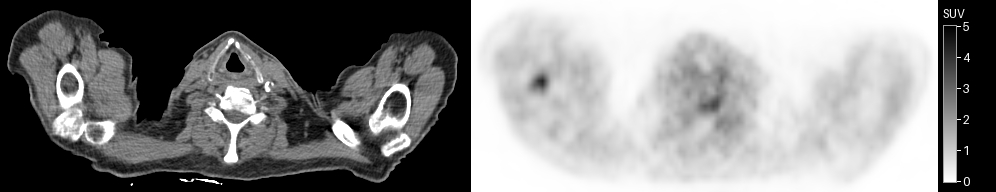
18F-FDG PET/CT, transverse slice; left: CT; right: PET, darker meaning more uptake.
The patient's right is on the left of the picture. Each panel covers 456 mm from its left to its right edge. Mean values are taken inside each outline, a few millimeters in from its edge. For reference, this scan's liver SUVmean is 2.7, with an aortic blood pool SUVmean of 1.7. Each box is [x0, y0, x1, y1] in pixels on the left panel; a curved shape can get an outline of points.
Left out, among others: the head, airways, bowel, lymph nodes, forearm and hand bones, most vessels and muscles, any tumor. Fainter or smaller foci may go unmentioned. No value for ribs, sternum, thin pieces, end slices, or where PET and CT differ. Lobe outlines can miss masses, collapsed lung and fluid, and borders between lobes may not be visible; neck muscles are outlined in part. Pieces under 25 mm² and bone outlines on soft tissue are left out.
Level of the lower cervical spine.
The left deep back muscles (part) are at [239, 130, 268, 155], SUVmean 1.4. Right deep back muscles (part), [195, 125, 223, 149], SUVmean 1.2. The left clavicle is at [332, 119, 358, 146], SUVmean 1.0. The right clavicle is at [84, 121, 116, 142], SUVmean 0.8. The left humerus is at [369, 84, 410, 135], SUVmean 0.7. The right humerus is at [56, 65, 83, 116], SUVmean 2.1. Left scapula, [383, 132, 410, 156], SUVmean 0.8. Right scapula, [53, 115, 86, 141], SUVmean 0.9. Cervical vertebrae (parts of two levels), [216, 88, 255, 112] and outline 210,106 220,111 227,122 235,125 255,114 261,113 265,116 260,121 249,119 237,131 234,139 237,157 235,161 224,159 230,150 232,131 218,116 210,116 206,112 and [212, 117, 220, 121], SUVmean 2.7.